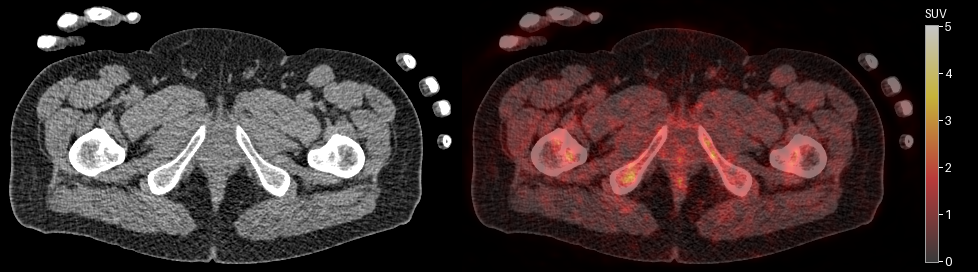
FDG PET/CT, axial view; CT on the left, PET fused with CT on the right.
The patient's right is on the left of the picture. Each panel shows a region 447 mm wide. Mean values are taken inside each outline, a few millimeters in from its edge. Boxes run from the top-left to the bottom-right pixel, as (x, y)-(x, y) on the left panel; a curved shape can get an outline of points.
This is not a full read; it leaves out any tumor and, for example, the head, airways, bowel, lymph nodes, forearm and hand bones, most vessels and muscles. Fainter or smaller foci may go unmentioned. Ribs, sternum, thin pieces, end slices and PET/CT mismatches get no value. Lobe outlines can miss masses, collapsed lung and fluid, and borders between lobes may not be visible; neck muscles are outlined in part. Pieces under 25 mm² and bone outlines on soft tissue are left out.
The slice passes through the pelvis.
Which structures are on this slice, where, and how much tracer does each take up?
| Structure | Location | Uptake |
|---|---|---|
| left gluteus maximus | (239, 189)-(372, 239) | SUVmean about 0.7 |
| right gluteus maximus | (53, 186)-(192, 233) | SUVmean about 0.6 |
| right iliopsoas | (102, 115)-(112, 128) | - |
| left inferior pubic (ischiopubic) ramus and ischium | outline (236, 126) (243, 129) (262, 160) (286, 172) (289, 185) (281, 196) (262, 185) (261, 178) (236, 139) | SUVmean about 1.6 |
| right inferior pubic (ischiopubic) ramus and ischium | outline (201, 126) (204, 126) (203, 140) (183, 167) (175, 185) (166, 193) (153, 193) (148, 185) (150, 172) (175, 160) | SUVmean about 1.8 |
| left femur | (308, 134)-(364, 177) | SUVmean about 1.1 |
| right femur | (69, 128)-(124, 176) | SUVmean about 1.2 |